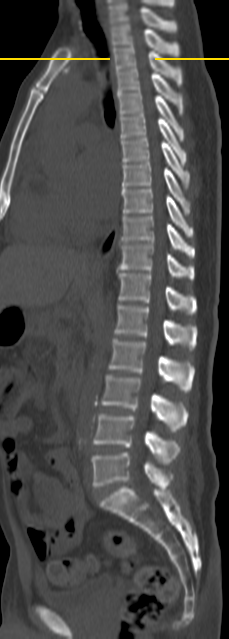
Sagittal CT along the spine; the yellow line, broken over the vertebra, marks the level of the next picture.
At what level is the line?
The line runs through the body of T3.
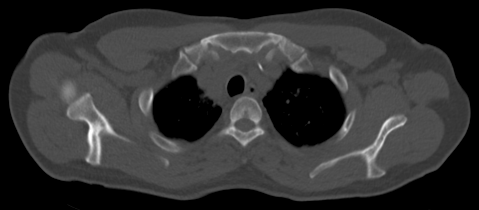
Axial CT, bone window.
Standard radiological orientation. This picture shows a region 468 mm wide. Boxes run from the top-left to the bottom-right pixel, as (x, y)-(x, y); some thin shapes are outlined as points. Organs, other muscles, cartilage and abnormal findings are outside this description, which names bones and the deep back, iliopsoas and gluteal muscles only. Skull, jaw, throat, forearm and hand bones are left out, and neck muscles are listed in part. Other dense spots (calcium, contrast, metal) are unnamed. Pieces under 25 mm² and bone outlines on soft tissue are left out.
On this slice:
- T3 vertebra: (215, 96)-(265, 144)
- Left 1st rib: (290, 49)-(311, 71)
- Left 2nd rib: (330, 67)-(348, 92)
- Left 3rd rib: (338, 110)-(354, 140)
- Right 1st rib: (172, 47)-(195, 77)
- Right 2nd rib: (139, 90)-(152, 115)
- Right 3rd rib: (150, 133)-(181, 152)
- Sternum: (211, 31)-(274, 55)
- Left clavicle: (266, 52)-(273, 59)
- Right humerus: (61, 82)-(77, 102)
- Left scapula: outline (398, 114) (406, 118) (405, 123) (387, 135) (375, 158) (376, 165) (383, 171) (381, 175) (368, 178) (363, 161) (359, 157) (349, 157) (311, 177) (320, 164) (370, 145) (383, 122)
- Right scapula: outline (81, 92) (90, 95) (113, 131) (124, 139) (106, 137) (103, 140) (100, 164) (86, 160) (87, 124) (71, 119) (66, 113) (67, 104)
- Left deep back muscles: (249, 139)-(280, 166)
- Right deep back muscles: (204, 138)-(238, 166)